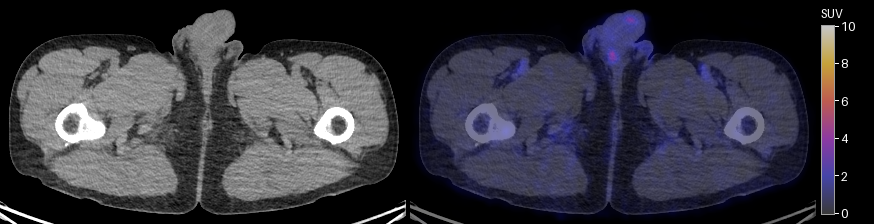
18F-FDG PET/CT, transverse slice; left: CT; right: fused PET/CT.
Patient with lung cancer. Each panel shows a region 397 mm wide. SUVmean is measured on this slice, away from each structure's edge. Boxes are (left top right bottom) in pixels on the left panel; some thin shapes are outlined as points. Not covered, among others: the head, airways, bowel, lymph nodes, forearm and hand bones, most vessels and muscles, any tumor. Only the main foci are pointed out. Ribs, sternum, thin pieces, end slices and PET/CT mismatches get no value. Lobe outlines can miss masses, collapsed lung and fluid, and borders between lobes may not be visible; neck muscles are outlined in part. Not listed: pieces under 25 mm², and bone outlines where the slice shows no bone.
Upper thighs.
Outlined structures:
- Left gluteus maximus: (226 148 347 197); mean SUV 0.5
- Right gluteus maximus: (52 149 173 193); mean SUV 0.6
- Left femur: (313 107 354 143); mean SUV 0.8
- Right femur: (55 103 104 143); mean SUV 0.9